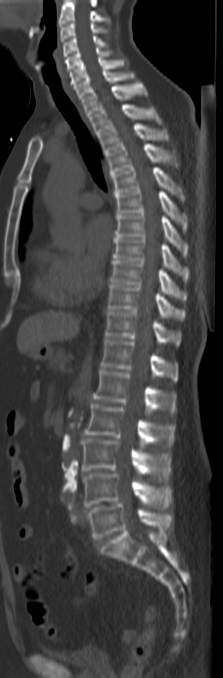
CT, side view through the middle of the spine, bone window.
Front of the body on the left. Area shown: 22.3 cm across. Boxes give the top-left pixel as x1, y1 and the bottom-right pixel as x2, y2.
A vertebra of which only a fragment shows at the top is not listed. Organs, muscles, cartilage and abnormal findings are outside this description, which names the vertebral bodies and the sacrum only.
The C2 vertebra is at x1=59 y1=3 x2=74 y2=26 (with the dens). C3 at x1=61 y1=27 x2=73 y2=37. C4 at x1=64 y1=42 x2=76 y2=52. C5: x1=67 y1=55 x2=81 y2=67. C6: x1=70 y1=67 x2=85 y2=80. The C7 vertebra is at x1=75 y1=81 x2=90 y2=94. T1: x1=83 y1=96 x2=101 y2=113. T2 at x1=92 y1=114 x2=110 y2=131. The T3 vertebra is at x1=100 y1=132 x2=118 y2=150. T4: x1=108 y1=150 x2=129 y2=170. T5: x1=113 y1=171 x2=136 y2=191. T6: x1=117 y1=192 x2=141 y2=212. T7 at x1=117 y1=216 x2=144 y2=236. T8 at x1=116 y1=240 x2=144 y2=260. T9 at x1=113 y1=264 x2=141 y2=284. T10: x1=109 y1=288 x2=138 y2=308. T11: x1=106 y1=314 x2=136 y2=335. T12: x1=103 y1=342 x2=132 y2=368. L1 at x1=95 y1=372 x2=129 y2=401. L2 at x1=86 y1=405 x2=121 y2=434. L3 at x1=83 y1=441 x2=116 y2=467. The L4 vertebra is at x1=85 y1=474 x2=116 y2=503. L5 at x1=89 y1=506 x2=123 y2=536. Sacrum and coccyx at x1=100 y1=528 x2=189 y2=650.